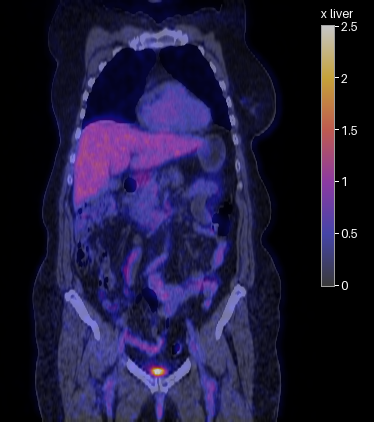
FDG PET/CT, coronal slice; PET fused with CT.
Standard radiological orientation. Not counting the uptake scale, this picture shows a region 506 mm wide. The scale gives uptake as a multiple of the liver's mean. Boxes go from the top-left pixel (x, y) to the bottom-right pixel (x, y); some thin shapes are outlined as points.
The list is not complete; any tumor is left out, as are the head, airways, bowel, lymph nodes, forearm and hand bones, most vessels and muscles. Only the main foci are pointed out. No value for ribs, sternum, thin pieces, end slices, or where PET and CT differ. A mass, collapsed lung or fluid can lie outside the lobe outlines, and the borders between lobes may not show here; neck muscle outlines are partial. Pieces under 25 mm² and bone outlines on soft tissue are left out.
The plane lies in the front part of the trunk.
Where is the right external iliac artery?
At (120, 334) to (124, 340).
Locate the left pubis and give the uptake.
Outline (186, 359) (190, 363) (188, 371) (185, 371) (178, 380) (174, 380) (166, 393) (163, 393) (159, 387) (159, 378) (170, 378) (174, 372) (179, 372); about 0.4 x liver.
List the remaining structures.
Pancreas: (130, 178) to (155, 221) and (166, 166) to (182, 187); about 0.5 x liver
Right pubis: outline (128, 359) (138, 369) (149, 375) (150, 378) (155, 378) (157, 390) (152, 393) (148, 384) (130, 371) (127, 365); about 0.5 x liver
Right ribs: (114, 47) to (119, 55) and (99, 63) to (105, 71) and (89, 78) to (94, 87) and (83, 91) to (87, 99) and (81, 109) to (84, 118) and (76, 128) to (79, 140) and (70, 153) to (74, 162) and (67, 175) to (71, 180)
Right iliopsoas muscle: (89, 309) to (117, 377); about 0.3 x liver
Right gluteus minimus: (70, 309) to (81, 333)
Right external iliac or femoral vein: (117, 341) to (124, 355)
Portal or splenic vein: (159, 178) to (168, 187) and (155, 184) to (157, 190)
Left gluteus medius: (241, 316) to (245, 330)
Left gluteus minimus: (230, 306) to (242, 333); about 0.3 x liver
Sternum: (140, 28) to (175, 49)
Right atrium: (136, 94) to (155, 124)
Middle lobe of the right lung: (83, 84) to (142, 124); about 0.2 x liver
Gallbladder: (111, 181) to (120, 190)
Stomach with its contents: (196, 134) to (225, 171); about 0.3 x liver
Left ribs: (199, 47) to (203, 55) and (210, 63) to (215, 71) and (219, 81) to (225, 90) and (227, 97) to (230, 105) and (229, 116) to (234, 124) and (233, 134) to (237, 143) and (235, 159) to (239, 168)
Liver: (73, 119) to (202, 208); here 1.0 times the whole liver's mean
Right common iliac artery: (146, 259) to (160, 271)
Right ventricle: (147, 81) to (188, 133); about 0.6 x liver
Heart muscle: (177, 97) to (210, 130)
Left external iliac or femoral vein: outline (188, 341) (192, 341) (192, 343) (194, 344) (194, 346) (198, 356) (198, 362) (199, 363) (199, 365) (201, 366) (201, 368) (203, 369) (205, 377) (201, 377) (201, 375) (199, 371) (199, 363) (197, 362) (197, 359) (196, 358) (194, 358) (194, 356) (193, 355) (191, 355) (191, 353) (189, 352) (189, 350) (188, 349)
Left iliac bone: outline (238, 284) (238, 287) (243, 288) (245, 293) (234, 303) (231, 315) (221, 328) (220, 337) (216, 340) (218, 322) (221, 321) (226, 312) (232, 291) (238, 287); about 0.4 x liver
Left iliopsoas muscle: (192, 297) to (228, 374); about 0.2 x liver
Left external iliac artery: (187, 322) to (193, 340)
Upper lobe of the left lung: (160, 47) to (229, 127); about 0.1 x liver
Left ventricle: (185, 103) to (206, 127); about 0.6 x liver
Upper lobe of the right lung: (94, 50) to (154, 87); about 0.2 x liver
Bladder: (150, 369) to (167, 377); peak above the display maximum of 2.5 x liver
Right iliac bone: outline (69, 291) (74, 291) (77, 294) (86, 309) (88, 318) (97, 325) (98, 340) (91, 325) (87, 324) (78, 315) (75, 306) (65, 299) (65, 294) (68, 294); about 0.4 x liver
Aorta: (161, 241) to (168, 258) and (166, 234) to (168, 237)